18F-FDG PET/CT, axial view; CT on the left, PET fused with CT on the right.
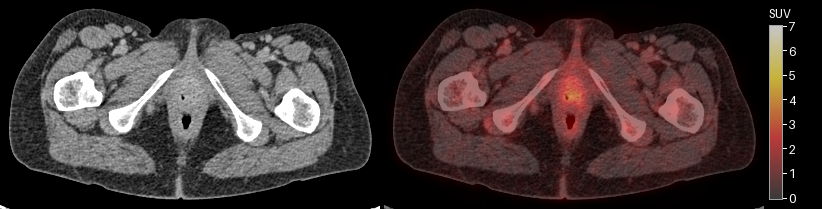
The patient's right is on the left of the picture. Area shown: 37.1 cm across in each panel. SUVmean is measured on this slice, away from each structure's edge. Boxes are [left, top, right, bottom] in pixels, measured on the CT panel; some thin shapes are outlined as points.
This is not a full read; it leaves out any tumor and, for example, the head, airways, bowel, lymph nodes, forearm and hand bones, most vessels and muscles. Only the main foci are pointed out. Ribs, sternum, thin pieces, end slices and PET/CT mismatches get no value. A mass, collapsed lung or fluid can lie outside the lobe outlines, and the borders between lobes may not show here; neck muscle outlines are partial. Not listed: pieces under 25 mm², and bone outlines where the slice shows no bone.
The slice passes through the pelvis.
[{"structure": "left gluteus maximus", "location": "[207, 133, 329, 178]", "uptake": "SUVmean 0.6"}, {"structure": "right gluteus maximus", "location": "[45, 113, 152, 172]", "uptake": "SUVmean 0.5"}, {"structure": "left iliopsoas", "location": "[279, 68, 295, 89]", "uptake": "SUVmean 0.9"}, {"structure": "right iliopsoas", "location": "[90, 62, 98, 72]"}, {"structure": "left inferior pubic (ischiopubic) ramus and ischium", "location": "outline 205,70 216,76 230,100 244,115 261,124 252,140 245,141 237,135 236,121", "uptake": "SUVmean 1.5"}, {"structure": "right inferior pubic (ischiopubic) ramus and ischium", "location": "outline 168,70 172,70 169,77 139,107 129,129 126,132 117,130 111,124 110,111 138,101", "uptake": "SUVmean 1.5"}, {"structure": "left femur", "location": "[275, 88, 319, 132]", "uptake": "SUVmean 1.2"}, {"structure": "right femur", "location": "[53, 71, 101, 110]", "uptake": "SUVmean 1.1"}]